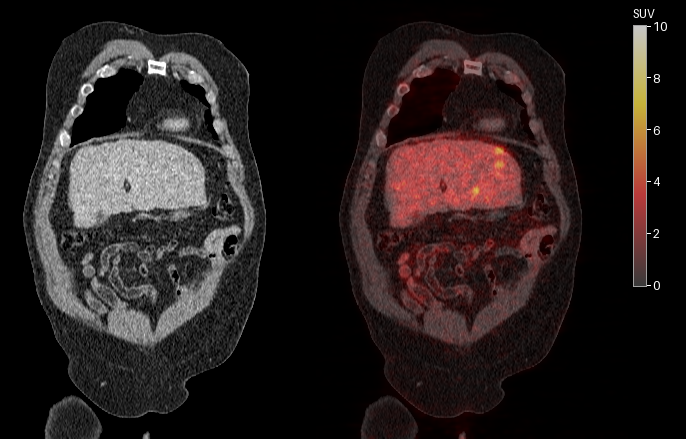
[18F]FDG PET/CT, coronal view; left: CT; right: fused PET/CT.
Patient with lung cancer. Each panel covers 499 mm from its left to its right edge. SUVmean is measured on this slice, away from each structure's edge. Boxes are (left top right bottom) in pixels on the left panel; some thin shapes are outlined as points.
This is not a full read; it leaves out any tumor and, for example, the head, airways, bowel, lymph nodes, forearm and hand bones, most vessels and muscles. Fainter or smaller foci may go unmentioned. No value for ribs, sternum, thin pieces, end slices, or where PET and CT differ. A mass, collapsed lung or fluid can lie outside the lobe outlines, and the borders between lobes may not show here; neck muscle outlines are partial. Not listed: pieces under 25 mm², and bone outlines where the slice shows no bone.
The plane lies in the front part of the trunk.
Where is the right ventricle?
At (166 116 189 130).
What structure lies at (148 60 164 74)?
Sternum.
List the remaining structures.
Stomach: (169 208 190 220)
Right ribs: (96 66 106 76) and (82 84 92 93) and (71 107 81 113) and (60 133 68 143)
Liver: (68 139 205 226); SUVmean 2.6 outside the foci
Right middle lobe: (71 94 131 143); SUVmean 0.4
Gallbladder: (94 212 107 226)
Right upper lobe: (87 69 142 98); SUVmean 0.6
Left upper lobe: outline 182,81 192,84 193,86 199,86 203,90 203,97 208,106 199,98 188,93 183,87 and (211 128 215 136)
A focus of increased uptake lies in the liver, at (154 186 163 198); peak SUV 6.4 in this picture. Focal uptake in the liver, at (177 146 187 155): peak SUV 6.1 in this picture. There is a focus of increased uptake in the liver (peak SUV 5.9 in this picture), at (178 159 187 168).